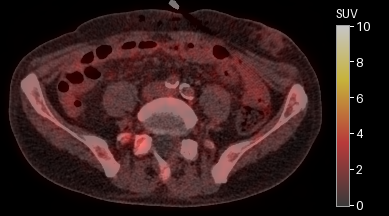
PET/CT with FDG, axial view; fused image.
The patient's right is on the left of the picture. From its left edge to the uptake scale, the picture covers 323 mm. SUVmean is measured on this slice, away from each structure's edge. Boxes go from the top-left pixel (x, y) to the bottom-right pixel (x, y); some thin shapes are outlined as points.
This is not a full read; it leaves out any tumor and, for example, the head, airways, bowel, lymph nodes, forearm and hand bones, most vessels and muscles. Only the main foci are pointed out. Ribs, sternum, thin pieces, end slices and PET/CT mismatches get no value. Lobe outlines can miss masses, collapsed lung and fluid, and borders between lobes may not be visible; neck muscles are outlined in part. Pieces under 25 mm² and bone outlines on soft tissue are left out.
Pelvis.
The left common iliac artery is at (179, 83) to (195, 99). The right common iliac artery is at (165, 75) to (178, 88). Left common iliac vein at (163, 91) to (176, 96). Right common iliac vein at (142, 84) to (161, 99). Left deep back muscles, (173, 163) to (212, 196), SUVmean 0.9. The right deep back muscles are at (119, 155) to (158, 191), SUVmean 0.9. Left gluteus medius outline (296, 115) (301, 115) (301, 120) (289, 140) (267, 156) (236, 170) (237, 161) (246, 152): SUVmean 0.9. Right gluteus medius, outline (29, 109) (81, 143) (92, 152) (98, 165) (94, 167) (82, 157) (46, 139) (29, 120) (26, 113), SUVmean 1.0. The left psoas is at (200, 86) to (229, 123), SUVmean 1.0. The right psoas is at (103, 83) to (136, 117), SUVmean 0.9. Right iliacus at (73, 126) to (82, 131). Left ilium, outline (294, 83) (298, 83) (306, 95) (304, 108) (266, 139) (248, 148) (235, 161) (224, 182) (217, 183) (213, 168) (223, 152) (233, 144) (253, 140) (269, 131) (279, 120), SUVmean 1.8. Right ilium outline (31, 72) (36, 75) (49, 111) (73, 131) (105, 141) (118, 163) (115, 176) (106, 176) (102, 163) (85, 143) (40, 114) (29, 102) (22, 80): SUVmean 1.7. The vertebrae (parts of two levels) are at (137, 98) to (196, 126) and (117, 134) to (130, 142) and (134, 134) to (150, 154) and (182, 140) to (196, 159) and (205, 141) to (213, 148) and (142, 146) to (149, 151) and (180, 146) to (190, 157) and (154, 152) to (169, 179).